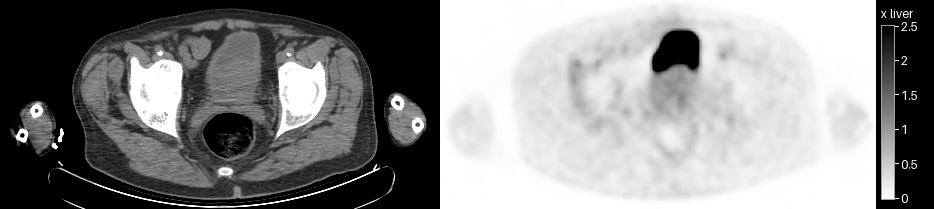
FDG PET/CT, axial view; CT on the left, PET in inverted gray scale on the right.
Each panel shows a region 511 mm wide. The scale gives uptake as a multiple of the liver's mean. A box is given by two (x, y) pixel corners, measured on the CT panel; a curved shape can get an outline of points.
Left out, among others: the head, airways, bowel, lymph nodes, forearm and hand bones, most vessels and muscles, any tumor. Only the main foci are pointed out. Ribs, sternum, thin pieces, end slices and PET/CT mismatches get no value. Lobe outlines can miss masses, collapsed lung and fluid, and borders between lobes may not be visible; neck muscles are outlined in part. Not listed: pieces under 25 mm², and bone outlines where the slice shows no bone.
Pelvis.
Urinary bladder, (206, 31)-(259, 101), peak above 2.5 times the liver's mean, the top of the scale. The left external iliac or femoral artery is at (285, 47)-(293, 56). Right external iliac or femoral artery: (155, 46)-(162, 54). Left external iliac or femoral vein: (276, 52)-(286, 63). Right external iliac or femoral vein at (163, 52)-(172, 58). Left gluteus maximus, outline (354, 116) (353, 139) (345, 150) (272, 178) (253, 180) (247, 176) (250, 169) (278, 150), mean uptake 0.2 times the liver's. Right gluteus maximus (106, 126)-(207, 186): mean uptake 0.3 times the liver's. Left gluteus medius, (330, 61)-(359, 124), mean uptake 0.2 times the liver's. Right gluteus medius, (82, 68)-(118, 124), mean uptake 0.3 times the liver's. Left gluteus minimus, (321, 59)-(338, 116), mean uptake 0.3 times the liver's. The right gluteus minimus is at (108, 60)-(138, 120), mean uptake 0.3 times the liver's. Left iliopsoas, (294, 40)-(329, 65), mean uptake 0.3 times the liver's. The right iliopsoas is at (124, 45)-(154, 66), mean uptake 0.3 times the liver's. The left ilium and acetabulum are at (277, 63)-(325, 135), mean uptake 0.3 times the liver's. The right ilium and acetabulum are at (131, 59)-(181, 135), mean uptake 0.4 times the liver's. The coccyx or lowest sacrum is at (218, 168)-(232, 175). Left femur: (288, 78)-(311, 103). The right femur is at (145, 81)-(171, 103).
Increased uptake in or close to the urinary bladder lies at (212, 31)-(258, 71); peak above 2.5 times the liver's mean, the top of the scale.